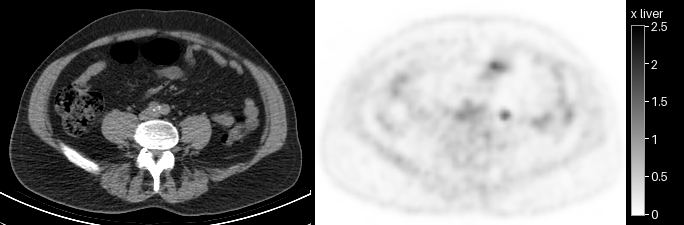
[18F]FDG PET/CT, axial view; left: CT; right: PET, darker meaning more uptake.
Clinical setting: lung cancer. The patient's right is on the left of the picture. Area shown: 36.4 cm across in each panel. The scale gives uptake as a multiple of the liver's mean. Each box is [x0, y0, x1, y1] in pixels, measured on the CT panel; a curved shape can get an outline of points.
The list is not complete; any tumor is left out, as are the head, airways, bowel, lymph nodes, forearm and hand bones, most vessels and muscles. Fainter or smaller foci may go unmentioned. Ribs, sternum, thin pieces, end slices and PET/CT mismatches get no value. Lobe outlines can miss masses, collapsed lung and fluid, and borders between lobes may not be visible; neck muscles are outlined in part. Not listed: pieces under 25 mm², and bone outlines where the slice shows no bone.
Lower abdomen, at the iliac crests.
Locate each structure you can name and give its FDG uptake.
| Structure | Location | Uptake |
|---|---|---|
| left common iliac artery | [160, 104, 169, 114] | - |
| right common iliac artery | [148, 102, 160, 111] | - |
| right common iliac vein | [142, 111, 148, 117] | - |
| left paraspinal muscles | [162, 169, 207, 201] | about 0.3 x liver |
| right paraspinal muscles | [101, 165, 150, 200] | about 0.3 x liver |
| left psoas muscle | [181, 116, 209, 148] | about 0.3 x liver |
| right psoas muscle | [103, 111, 136, 144] | about 0.4 x liver |
| right iliac bone | outline 62,145 95,164 97,168 87,170 73,162 64,153 | - |
| vertebrae (parts of two levels) | [135, 120, 177, 149] and [137, 149, 145, 166] and [166, 152, 173, 167] and outline 145,154 148,154 154,165 157,165 164,155 167,155 170,160 170,166 163,168 159,173 156,190 151,172 144,165 141,166 | about 0.5 x liver |